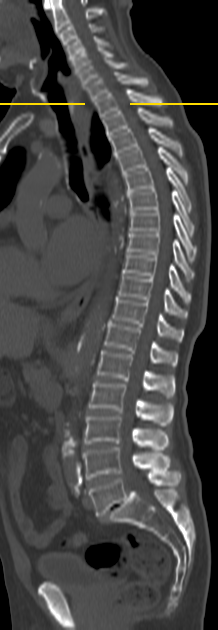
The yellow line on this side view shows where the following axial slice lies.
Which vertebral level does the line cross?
The line runs through the body of T1.
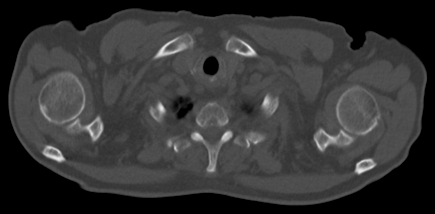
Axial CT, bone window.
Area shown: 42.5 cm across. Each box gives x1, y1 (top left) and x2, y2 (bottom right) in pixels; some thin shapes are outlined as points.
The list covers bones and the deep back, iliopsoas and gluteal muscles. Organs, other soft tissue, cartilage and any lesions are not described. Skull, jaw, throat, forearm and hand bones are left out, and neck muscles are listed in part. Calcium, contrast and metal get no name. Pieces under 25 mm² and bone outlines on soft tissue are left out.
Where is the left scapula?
At x1=314 y1=128 x2=358 y2=151 and x1=355 y1=158 x2=375 y2=174.
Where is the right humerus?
At x1=38 y1=72 x2=85 y2=125.
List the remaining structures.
Left deep back muscles: x1=220 y1=144 x2=246 y2=169
Part of T2: x1=173 y1=139 x2=189 y2=151 and x1=235 y1=136 x2=249 y2=146 and x1=190 y1=132 x2=202 y2=138 and x1=223 y1=130 x2=231 y2=135
Right 1st rib: x1=150 y1=102 x2=165 y2=121
Left 2nd rib: x1=246 y1=132 x2=264 y2=143
Left humerus: x1=335 y1=86 x2=381 y2=136
Right clavicle: x1=153 y1=34 x2=192 y2=59
Right deep back muscles: x1=180 y1=144 x2=206 y2=168
Left clavicle: x1=226 y1=37 x2=258 y2=57
Right 2nd rib: x1=166 y1=138 x2=176 y2=146
Left 1st rib: x1=261 y1=96 x2=277 y2=115
Right scapula: x1=61 y1=116 x2=102 y2=141 and x1=42 y1=145 x2=64 y2=162
T1 vertebra: x1=196 y1=102 x2=228 y2=126 and outline 230,135 231,137 223,142 217,152 214,171 207,171 209,150 202,141 193,138 203,138 214,146 221,136